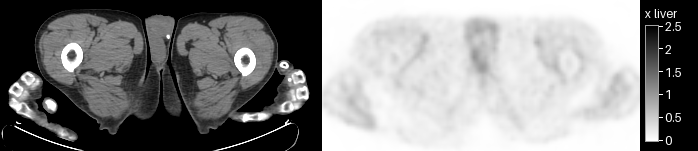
18F-FDG PET/CT, transverse slice; left: CT; right: PET, darker meaning more uptake.
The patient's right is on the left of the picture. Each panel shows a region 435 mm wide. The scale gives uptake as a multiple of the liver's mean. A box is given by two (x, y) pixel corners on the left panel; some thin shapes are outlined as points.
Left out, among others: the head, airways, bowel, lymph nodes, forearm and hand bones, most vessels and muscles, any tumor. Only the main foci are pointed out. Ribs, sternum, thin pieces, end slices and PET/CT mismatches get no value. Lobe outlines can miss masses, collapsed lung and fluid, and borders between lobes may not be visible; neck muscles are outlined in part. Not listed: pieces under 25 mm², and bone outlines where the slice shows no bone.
Upper thighs.
Anatomy and uptake:
- Left gluteus maximus: (198, 81)-(234, 114); mean uptake 0.2 times the liver's
- Right gluteus maximus: (81, 78)-(125, 114); mean uptake 0.3 times the liver's
- Left femur: (234, 48)-(255, 75); mean uptake 0.2 times the liver's
- Right femur: (61, 43)-(82, 71); mean uptake 0.3 times the liver's